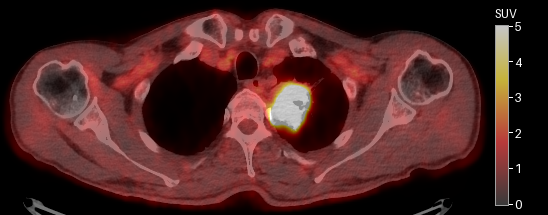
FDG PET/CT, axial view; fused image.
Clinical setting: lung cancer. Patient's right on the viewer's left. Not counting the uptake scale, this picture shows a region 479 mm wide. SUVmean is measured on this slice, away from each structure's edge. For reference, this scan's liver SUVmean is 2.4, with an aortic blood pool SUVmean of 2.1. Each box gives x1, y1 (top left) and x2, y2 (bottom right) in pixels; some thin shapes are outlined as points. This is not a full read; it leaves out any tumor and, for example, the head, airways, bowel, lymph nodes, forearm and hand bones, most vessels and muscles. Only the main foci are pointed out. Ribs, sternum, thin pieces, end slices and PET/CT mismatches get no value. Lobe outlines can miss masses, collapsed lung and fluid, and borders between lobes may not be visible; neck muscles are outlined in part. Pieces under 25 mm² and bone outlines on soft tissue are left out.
Chest.
Left upper lobe x1=274 y1=58 x2=347 y2=151: SUVmean 0.5, well below the liver. Right upper lobe x1=143 y1=59 x2=235 y2=152: SUVmean 0.2, well below the liver. Left deep back muscles x1=254 y1=142 x2=283 y2=173: SUVmean 0.9. Right deep back muscles x1=213 y1=141 x2=244 y2=173: SUVmean 0.9. The left clavicle is at x1=265 y1=15 x2=295 y2=45, SUVmean 0.7. Right clavicle, x1=184 y1=15 x2=227 y2=46, SUVmean 0.7. The left humerus is at x1=397 y1=50 x2=452 y2=106, SUVmean 0.4. The right humerus is at x1=33 y1=60 x2=90 y2=118, SUVmean 0.3. The left scapula is at outline 392,89 414,107 412,118 391,127 363,152 334,166 316,181 316,177 327,168 365,147 374,138, SUVmean 0.9. Right scapula, outline 94,97 107,119 110,136 119,148 134,161 177,180 176,183 167,185 99,141 89,129 81,129 75,124 74,119, SUVmean 0.9. Vertebrae (parts of two levels), x1=229 y1=90 x2=264 y2=107 and outline 246,110 261,112 263,125 270,133 260,138 252,149 253,175 248,173 242,145 236,138 224,136 232,124 232,114, SUVmean 1.1. Right ribs at x1=174 y1=44 x2=199 y2=64 and x1=134 y1=83 x2=148 y2=103 and x1=224 y1=110 x2=229 y2=121 and x1=141 y1=133 x2=158 y2=152. Left ribs: x1=291 y1=40 x2=315 y2=58 and x1=343 y1=80 x2=355 y2=100 and x1=266 y1=111 x2=271 y2=119 and x1=334 y1=131 x2=350 y2=147.
There is a focus of increased uptake in the chest, left of the midline, next to the left upper lobe (peak above SUV 5, the top of the scale), at x1=268 y1=83 x2=310 y2=131.